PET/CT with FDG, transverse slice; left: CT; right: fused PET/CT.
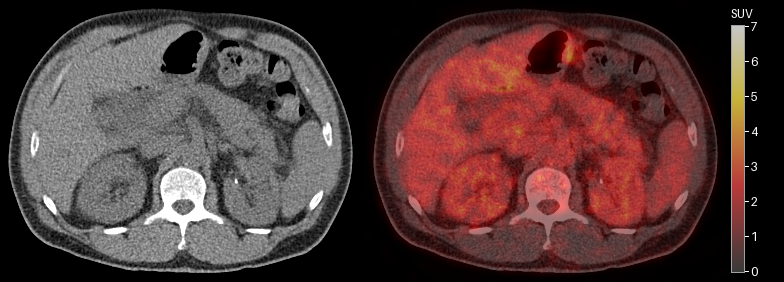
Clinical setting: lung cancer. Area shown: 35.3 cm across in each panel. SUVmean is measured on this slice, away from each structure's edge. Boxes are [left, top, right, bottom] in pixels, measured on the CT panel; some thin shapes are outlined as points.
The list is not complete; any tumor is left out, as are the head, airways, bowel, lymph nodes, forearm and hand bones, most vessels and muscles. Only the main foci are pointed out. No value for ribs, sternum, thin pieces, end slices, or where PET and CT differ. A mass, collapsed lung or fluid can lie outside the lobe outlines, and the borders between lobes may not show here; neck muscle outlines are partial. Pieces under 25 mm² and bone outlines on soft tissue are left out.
The slice passes through the abdomen.
Outlined structures:
Left adrenal: [218, 142, 232, 150]
Gallbladder: [92, 104, 105, 121]
Left kidney: [224, 157, 280, 224]; mean SUV 2.5, similar to the liver
Right kidney: [76, 154, 145, 223]; mean SUV 2.4, similar to the liver
Liver: outline 175,24 189,25 191,29 175,36 160,54 155,65 155,87 138,84 123,92 92,96 91,113 98,126 110,136 120,137 123,146 107,150 86,168 75,182 68,212 62,212 42,184 38,150 42,121 64,77 79,57 88,56 106,45 115,47 139,34 and [127, 133, 137, 141]; mean SUV 2.3
Pancreas: outline 190,82 209,85 226,96 245,102 258,123 271,131 274,158 259,153 254,146 235,143 218,117 200,103 192,101 162,124 156,123 150,112 150,105 156,97; mean SUV 2.3, similar to the liver
Spleen: [281, 122, 325, 217]; mean SUV 1.8, below the liver
Stomach with its contents: [155, 28, 209, 89]; mean SUV 1.2; within 1 cm of its outline or inside it: SUV up to 4.0 here
Aorta: [181, 142, 205, 164]; mean SUV 2.1, similar to the liver
IVC: [141, 134, 169, 156]; mean SUV 2.4, similar to the liver
Left paraspinal muscles: [189, 224, 260, 260]; mean SUV 0.7
Right paraspinal muscles: [95, 224, 177, 258]; mean SUV 0.7
Left psoas muscle: [207, 185, 215, 207]
Right psoas muscle: [153, 196, 157, 204]
Vertebra: outline 175,168 188,168 202,176 205,182 203,209 222,221 219,223 209,217 187,221 180,249 183,234 177,221 156,217 146,223 164,209 161,181; mean SUV 2.0
Right ribs: [32, 133, 38, 153] and [44, 196, 55, 212] and [104, 228, 125, 233]
Left ribs: [323, 122, 331, 144] and [310, 191, 322, 207] and [247, 228, 269, 232]